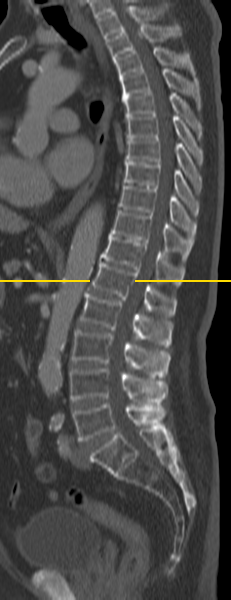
The yellow line on this side view shows where the following axial slice lies.
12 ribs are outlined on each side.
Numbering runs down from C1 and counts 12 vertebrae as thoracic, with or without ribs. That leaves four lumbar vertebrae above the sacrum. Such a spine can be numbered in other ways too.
The slice is at T12.
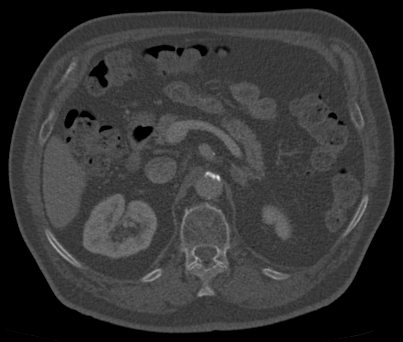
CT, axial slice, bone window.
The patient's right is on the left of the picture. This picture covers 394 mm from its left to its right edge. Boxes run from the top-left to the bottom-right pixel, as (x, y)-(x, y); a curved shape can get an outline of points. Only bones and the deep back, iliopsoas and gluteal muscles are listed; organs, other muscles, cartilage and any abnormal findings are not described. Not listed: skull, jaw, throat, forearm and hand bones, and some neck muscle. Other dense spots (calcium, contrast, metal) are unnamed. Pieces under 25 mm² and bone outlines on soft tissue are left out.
Anatomy:
- Part of T11: (189, 263)-(222, 296)
- T12 vertebra: (180, 203)-(230, 273)
- Left 9th rib: (350, 104)-(363, 126)
- Left 10th rib: (345, 195)-(367, 234)
- Left 11th rib: (263, 269)-(289, 278)
- Right 9th rib: (40, 110)-(53, 140)
- Right 10th rib: (45, 229)-(79, 266)
- Right 11th rib: (140, 269)-(162, 282)
- Left deep back muscles: (217, 267)-(296, 303)
- Right deep back muscles: (116, 269)-(196, 308)